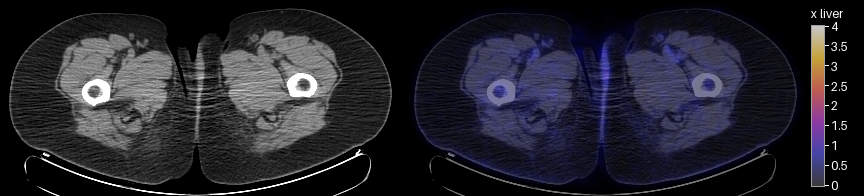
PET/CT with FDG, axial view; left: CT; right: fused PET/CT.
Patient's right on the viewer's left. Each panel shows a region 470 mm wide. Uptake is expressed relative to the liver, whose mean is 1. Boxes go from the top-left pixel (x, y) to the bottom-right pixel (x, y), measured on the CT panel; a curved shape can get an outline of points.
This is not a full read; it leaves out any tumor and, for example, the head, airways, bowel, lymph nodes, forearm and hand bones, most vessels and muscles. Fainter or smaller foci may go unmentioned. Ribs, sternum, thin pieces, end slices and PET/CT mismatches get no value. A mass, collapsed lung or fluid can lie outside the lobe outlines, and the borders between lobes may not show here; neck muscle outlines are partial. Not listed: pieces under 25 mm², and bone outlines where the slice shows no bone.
Upper thighs.
Structures:
Left gluteus maximus: (257, 104) to (324, 150); mean uptake 0.3 times the liver's
Right gluteus maximus: (77, 112) to (127, 147); mean uptake 0.3 times the liver's
Left femur: (287, 73) to (316, 96); mean uptake 0.3 times the liver's
Right femur: (82, 79) to (109, 104); mean uptake 0.5 times the liver's